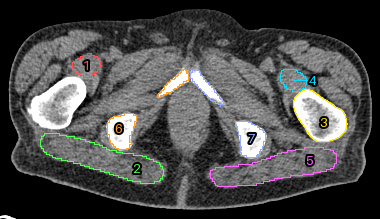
Axial CT, soft-tissue window.
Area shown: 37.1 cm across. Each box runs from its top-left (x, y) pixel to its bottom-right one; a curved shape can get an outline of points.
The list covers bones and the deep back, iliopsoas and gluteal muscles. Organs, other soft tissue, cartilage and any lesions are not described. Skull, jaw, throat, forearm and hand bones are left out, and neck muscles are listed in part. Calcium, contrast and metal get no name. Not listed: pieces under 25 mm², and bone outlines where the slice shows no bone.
Pelvic level.
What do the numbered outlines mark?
1: right iliopsoas muscle
2: right gluteus maximus
3: left femur
4: left iliopsoas muscle
5: left gluteus maximus
6: right pelvic bone
7: left pelvic bone
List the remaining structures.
Right femur: (29, 76) to (86, 129)